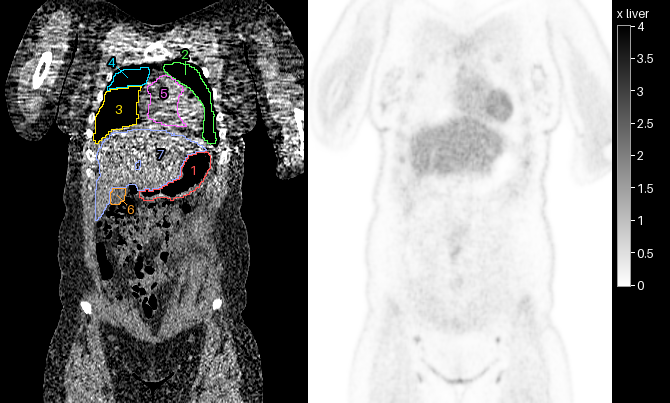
18F-FDG PET/CT, coronal slice; left: CT; right: PET, darker meaning more uptake.
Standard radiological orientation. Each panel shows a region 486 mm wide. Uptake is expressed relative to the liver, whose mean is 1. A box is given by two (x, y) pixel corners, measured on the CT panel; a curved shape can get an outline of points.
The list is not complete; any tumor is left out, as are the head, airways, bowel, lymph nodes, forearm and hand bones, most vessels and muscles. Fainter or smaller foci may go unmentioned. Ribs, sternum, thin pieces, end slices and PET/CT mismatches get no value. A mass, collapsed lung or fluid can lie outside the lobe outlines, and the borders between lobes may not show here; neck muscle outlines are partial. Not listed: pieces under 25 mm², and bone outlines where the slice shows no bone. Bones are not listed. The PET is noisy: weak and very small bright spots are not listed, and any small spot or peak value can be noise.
The plane lies in the front part of the trunk.
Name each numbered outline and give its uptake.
1: stomach with its contents, about 0.1 x liver
2: upper lobe of the left lung, about 0.2 x liver
3: middle lobe of the right lung, about 0.2 x liver
4: upper lobe of the right lung
5: right ventricle, about 0.9 x liver
6: gallbladder, about 0.3 x liver
7: liver, mean uptake on this slice 0.9 times the whole liver's mean
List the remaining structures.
Lower lobe of the left lung: (211, 144)-(215, 146)
Heart muscle: (178, 92)-(203, 126)
Left ventricle: (186, 100)-(199, 124); about 1.1 x liver
Left iliopsoas muscle: (208, 321)-(212, 333)